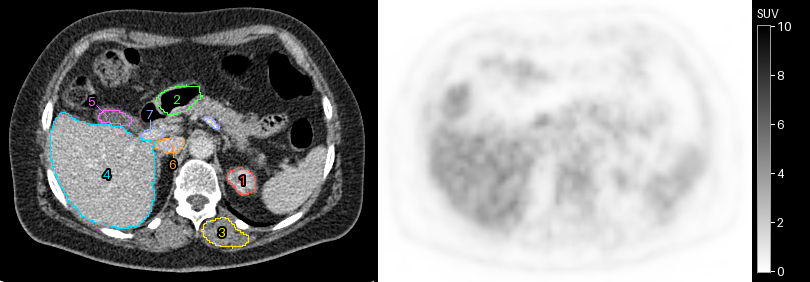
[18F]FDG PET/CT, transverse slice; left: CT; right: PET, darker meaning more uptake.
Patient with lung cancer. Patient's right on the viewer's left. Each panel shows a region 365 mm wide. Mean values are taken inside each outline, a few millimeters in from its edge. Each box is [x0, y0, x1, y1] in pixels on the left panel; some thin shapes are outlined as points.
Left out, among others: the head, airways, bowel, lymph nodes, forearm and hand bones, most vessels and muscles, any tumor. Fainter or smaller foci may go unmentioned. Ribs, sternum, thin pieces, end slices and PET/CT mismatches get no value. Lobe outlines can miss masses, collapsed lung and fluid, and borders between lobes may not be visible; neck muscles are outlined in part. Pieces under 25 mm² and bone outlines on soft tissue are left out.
Abdomen.
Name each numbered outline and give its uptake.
1: left kidney, mean SUV 2.3
2: stomach with its contents, mean SUV 0.3
3: left paraspinal muscles, mean SUV 1.1
4: liver, mean SUV 3.1
5: gallbladder, mean SUV 1.2
6: IVC, mean SUV 1.9
7: portal or splenic vein
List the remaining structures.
Left adrenal: [223, 135, 232, 149]
Right adrenal: [155, 152, 166, 180]
Pancreas: outline 201,97 208,97 239,113 248,130 245,148 236,145 215,117 193,116 186,112 and [256, 153, 265, 165]; mean SUV 2.0
Spleen: [263, 146, 325, 213]; mean SUV 2.3
Aorta: [189, 137, 212, 157]; mean SUV 2.2
Right paraspinal muscles: [141, 217, 191, 248]; mean SUV 1.0
Vertebrae (parts of two levels): [175, 160, 220, 214] and [176, 209, 212, 229]; mean SUV 2.8
Right ribs: [43, 101, 51, 126] and [47, 169, 65, 203] and [147, 219, 159, 228] and [101, 227, 131, 237]
Left ribs: [323, 97, 331, 117] and [324, 144, 332, 176] and [275, 212, 302, 228] and [236, 220, 248, 228]